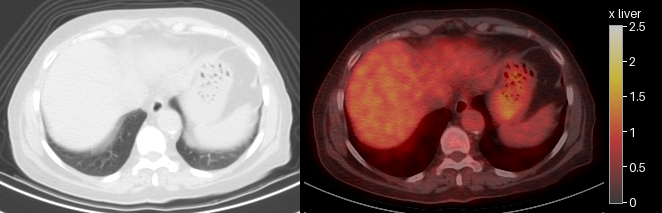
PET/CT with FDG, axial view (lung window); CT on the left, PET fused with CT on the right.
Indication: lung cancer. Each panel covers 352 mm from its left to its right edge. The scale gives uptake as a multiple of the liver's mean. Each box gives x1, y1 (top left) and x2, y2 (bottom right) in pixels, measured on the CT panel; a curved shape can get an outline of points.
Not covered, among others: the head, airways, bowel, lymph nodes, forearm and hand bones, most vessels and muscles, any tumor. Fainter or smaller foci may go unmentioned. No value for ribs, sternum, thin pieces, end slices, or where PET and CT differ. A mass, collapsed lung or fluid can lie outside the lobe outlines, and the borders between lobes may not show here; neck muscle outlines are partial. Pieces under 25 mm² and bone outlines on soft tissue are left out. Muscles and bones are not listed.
Level of the lung bases and upper abdomen.
Liver, x1=42 y1=40 x2=195 y2=150 and x1=43 y1=126 x2=46 y2=141, here 1.0 times the whole liver's mean. The left lower lobe is at outline 173,97 178,99 185,116 187,142 206,149 232,148 244,141 254,129 260,107 258,131 253,142 235,161 221,169 202,170 191,166 175,147 183,126 179,113 169,105 169,100, mean uptake 0.3 times the liver's. The right lower lobe is at outline 139,112 143,112 145,117 134,136 130,153 126,161 108,175 85,174 75,167 82,164 81,159 73,166 67,163 53,151 46,139 46,131 54,142 56,151 79,155 83,159 98,156 103,153 102,141 108,137 115,125 122,134 125,120 130,116 135,119, mean uptake 0.4 times the liver's. The spleen is at x1=195 y1=104 x2=249 y2=146, mean uptake 0.7 times the liver's. The stomach is at x1=184 y1=58 x2=232 y2=124, mean uptake 1.0 times the liver's. Aorta, x1=158 y1=109 x2=180 y2=133, mean uptake 0.8 times the liver's. The inferior vena cava is at x1=122 y1=84 x2=146 y2=107, mean uptake 0.8 times the liver's.